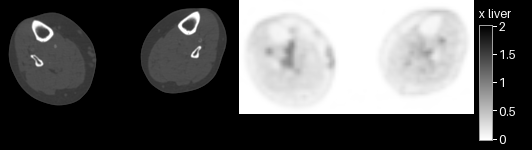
[18F]FDG PET/CT, transverse slice (bone window); left: CT; right: PET, darker meaning more uptake.
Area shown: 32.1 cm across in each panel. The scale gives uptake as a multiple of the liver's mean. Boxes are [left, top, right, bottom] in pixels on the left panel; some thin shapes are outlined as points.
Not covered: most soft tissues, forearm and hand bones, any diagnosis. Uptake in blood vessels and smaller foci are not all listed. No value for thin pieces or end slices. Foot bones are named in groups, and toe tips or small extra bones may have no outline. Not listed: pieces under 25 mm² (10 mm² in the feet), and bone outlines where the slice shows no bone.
Lower legs.
[{"structure": "left fibula", "location": "[190, 45, 201, 58]"}, {"structure": "right fibula", "location": "[31, 54, 43, 67]"}, {"structure": "left tibia", "location": "[178, 11, 200, 35]", "uptake": "about 0.1 x liver"}, {"structure": "right tibia", "location": "[31, 19, 53, 42]", "uptake": "about 0.1 x liver"}]